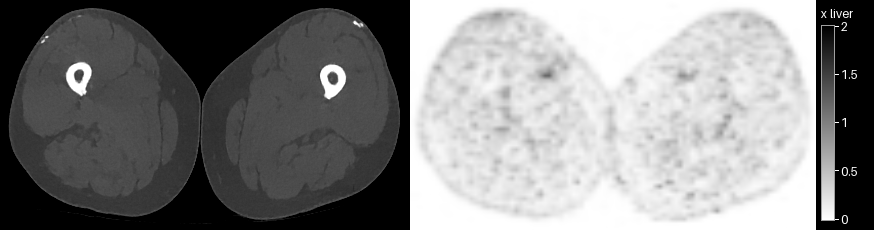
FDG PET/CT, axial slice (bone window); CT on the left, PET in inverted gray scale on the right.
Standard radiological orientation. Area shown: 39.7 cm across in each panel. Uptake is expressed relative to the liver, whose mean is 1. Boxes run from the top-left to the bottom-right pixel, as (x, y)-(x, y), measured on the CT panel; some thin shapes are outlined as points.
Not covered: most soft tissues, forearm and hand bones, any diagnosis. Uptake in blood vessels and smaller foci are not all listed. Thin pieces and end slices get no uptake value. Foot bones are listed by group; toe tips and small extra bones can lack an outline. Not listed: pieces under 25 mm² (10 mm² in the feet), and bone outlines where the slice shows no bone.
Thighs.
Anatomy and uptake:
Left femur: (320, 62)-(346, 98); about 0.1 x liver
Right femur: (65, 59)-(91, 95); about 0.2 x liver